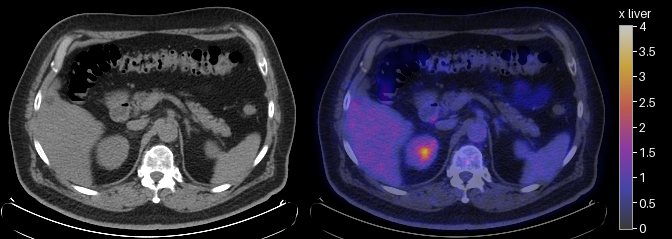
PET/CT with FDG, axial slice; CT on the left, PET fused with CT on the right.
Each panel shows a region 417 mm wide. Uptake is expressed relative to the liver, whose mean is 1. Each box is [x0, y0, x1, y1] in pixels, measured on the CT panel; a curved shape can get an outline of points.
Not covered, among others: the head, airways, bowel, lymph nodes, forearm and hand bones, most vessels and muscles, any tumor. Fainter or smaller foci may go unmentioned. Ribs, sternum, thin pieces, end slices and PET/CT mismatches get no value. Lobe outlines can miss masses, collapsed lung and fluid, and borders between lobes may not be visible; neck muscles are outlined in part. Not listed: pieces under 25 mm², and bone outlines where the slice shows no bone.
Abdominal level.
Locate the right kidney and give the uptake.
At [97, 134, 129, 168]; mean uptake 1.7 times the liver's.
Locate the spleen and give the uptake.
At [211, 133, 260, 184]; mean uptake 0.8 times the liver's.
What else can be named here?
Right ribs: [34, 91, 40, 109] and [34, 141, 48, 163] and [138, 170, 141, 176] and [73, 186, 96, 194]
Right deep back muscles: [101, 186, 150, 208]; mean uptake 0.4 times the liver's
Vertebrae (parts of two levels): [142, 146, 173, 190] and [142, 182, 155, 189] and [157, 184, 169, 188] and [153, 195, 158, 202]; mean uptake 0.8 times the liver's
Inferior vena cava: [126, 119, 146, 130]
Aorta: [157, 122, 177, 141]; mean uptake 0.8 times the liver's
Portal and splenic vein: [143, 93, 186, 111]
Left adrenal gland: [183, 118, 195, 135]
Left ribs: [259, 60, 266, 74] and [269, 101, 273, 117] and [255, 146, 267, 164] and [173, 168, 181, 180] and [212, 185, 228, 191]
Liver: [39, 79, 103, 186]; here 1.1 times the whole liver's mean
Left kidney: [205, 141, 217, 156]
Left deep back muscles: [161, 187, 210, 209]; mean uptake 0.3 times the liver's
Pancreas: [187, 101, 231, 135] and [133, 90, 155, 114]; mean uptake 0.5 times the liver's
Increased uptake in or close to the right kidney lies at [110, 147, 122, 159]; peak uptake 3.3 times the liver's mean.